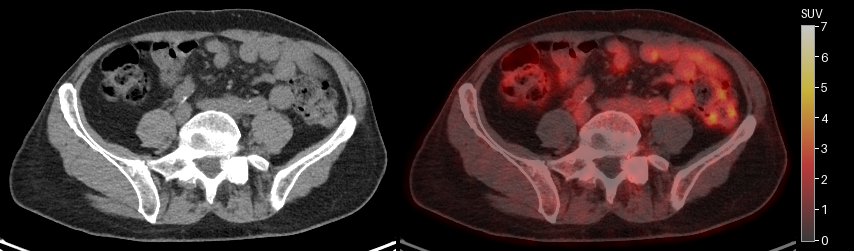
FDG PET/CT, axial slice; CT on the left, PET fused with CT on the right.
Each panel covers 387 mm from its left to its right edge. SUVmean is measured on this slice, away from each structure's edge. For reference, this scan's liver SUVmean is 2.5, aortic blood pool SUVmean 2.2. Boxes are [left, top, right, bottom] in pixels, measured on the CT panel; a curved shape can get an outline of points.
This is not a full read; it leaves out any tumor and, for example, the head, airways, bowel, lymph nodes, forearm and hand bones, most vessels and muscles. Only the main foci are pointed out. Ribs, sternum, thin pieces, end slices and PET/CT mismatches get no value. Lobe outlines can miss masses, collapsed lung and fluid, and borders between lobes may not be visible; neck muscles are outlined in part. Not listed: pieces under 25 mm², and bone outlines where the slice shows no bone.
The slice passes through the pelvis.
[{"structure": "left iliac artery", "location": "[228, 97, 267, 113]", "uptake": "SUVmean 2.1, below the liver"}, {"structure": "right iliac artery", "location": "[173, 81, 194, 103]", "uptake": "SUVmean 1.7, below the liver"}, {"structure": "left iliac vein", "location": "[198, 99, 243, 119]", "uptake": "SUVmean 1.8, below the liver"}, {"structure": "right iliac vein", "location": "[174, 104, 190, 122]", "uptake": "SUVmean 1.9, below the liver"}, {"structure": "left deep back muscles", "location": "[219, 186, 265, 221]", "uptake": "SUVmean 0.8"}, {"structure": "right deep back muscles", "location": "[162, 187, 204, 222]", "uptake": "SUVmean 0.8"}, {"structure": "right gluteus maximus", "location": "[86, 196, 135, 217]", "uptake": "SUVmean 0.6"}, {"structure": "left gluteus medius", "location": "[292, 151, 341, 197]", "uptake": "SUVmean 0.6"}, {"structure": "right gluteus medius", "location": "outline 52,113 60,116 80,144 130,185 135,194 132,202 110,197 66,169 48,135 48,120", "uptake": "SUVmean 0.7"}, {"structure": "left psoas", "location": "[250, 111, 289, 151]", "uptake": "SUVmean 0.6"}, {"structure": "right psoas", "location": "[138, 110, 174, 146]", "uptake": "SUVmean 0.5"}, {"structure": "right iliacus", "location": "[97, 137, 134, 157]"}, {"structure": "left ilium", "location": "outline 348,116 355,121 350,136 303,170 281,207 276,209 271,201 271,191 277,174 324,145", "uptake": "SUVmean 1.0"}, {"structure": "right ilium", "location": "outline 64,84 70,84 74,89 78,116 92,139 112,154 139,161 145,166 158,197 153,222 139,211 137,193 127,177 67,122 59,98 59,89", "uptake": "SUVmean 1.1"}, {"structure": "sacrum", "location": "outline 182,142 195,149 227,153 191,160 193,167 209,181 224,173 211,196 207,194 207,182 195,173 186,177 166,177 148,165 148,162 174,152 and [227, 157, 246, 174] and [248, 156, 266, 169]", "uptake": "SUVmean 1.1"}, {"structure": "vertebra", "location": "[180, 111, 240, 149] and [228, 170, 238, 182]", "uptake": "SUVmean 1.4"}]